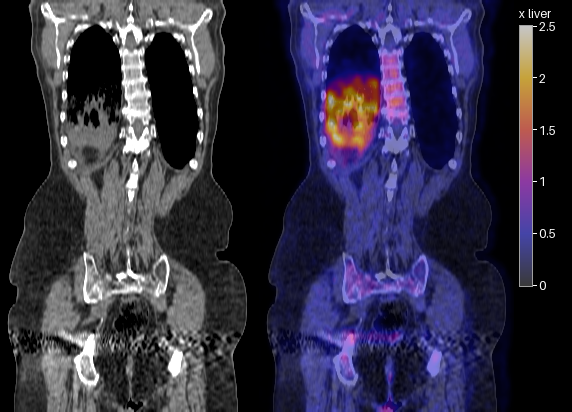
PET/CT with FDG, coronal reformat; CT on the left, PET fused with CT on the right.
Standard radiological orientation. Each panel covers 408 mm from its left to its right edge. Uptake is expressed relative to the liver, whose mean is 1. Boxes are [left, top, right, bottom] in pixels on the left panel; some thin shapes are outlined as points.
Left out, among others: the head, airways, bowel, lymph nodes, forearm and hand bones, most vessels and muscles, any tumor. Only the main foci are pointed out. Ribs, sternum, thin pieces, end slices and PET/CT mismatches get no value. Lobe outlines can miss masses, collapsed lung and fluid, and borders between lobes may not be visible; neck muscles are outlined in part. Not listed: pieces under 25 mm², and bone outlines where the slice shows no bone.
The plane lies in the back part of the trunk.
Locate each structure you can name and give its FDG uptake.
| Structure | Location | Uptake |
|---|---|---|
| left lower lobe | [146, 44, 196, 168] | mean uptake 0.2 times the liver's |
| right lower lobe | [68, 44, 119, 80] | mean uptake 0.3 times the liver's |
| left upper lobe | [153, 34, 185, 65] | - |
| right upper lobe | [71, 25, 112, 61] | mean uptake 0.2 times the liver's |
| left deep back muscles | [133, 156, 178, 271] and [134, 3, 153, 27] | mean uptake 0.3 times the liver's |
| right deep back muscles | [82, 156, 129, 271] and [107, 3, 127, 24] | mean uptake 0.4 times the liver's |
| left gluteus maximus | [168, 262, 204, 408] | mean uptake 0.3 times the liver's |
| right gluteus maximus | [42, 275, 77, 411] | mean uptake 0.4 times the liver's |
| right gluteus medius | [72, 256, 84, 292] | - |
| left ilium | [153, 256, 168, 292] | mean uptake 0.6 times the liver's |
| left ischium | [169, 350, 181, 377] | mean uptake 0.6 times the liver's |
| right hip bone | [75, 334, 98, 386] | mean uptake 0.6 times the liver's |
| right ilium | [84, 253, 100, 302] | mean uptake 0.7 times the liver's |
| sacrum | [100, 265, 158, 299] | mean uptake 0.7 times the liver's |
| left scapula | outline 207,9 209,9 209,11 211,12 211,15 210,16 209,21 202,21 201,22 201,24 199,24 198,25 198,27 196,28 195,33 193,34 193,36 192,37 192,40 193,41 193,43 194,44 195,49 197,53 197,55 198,56 198,68 199,69 199,71 196,71 196,59 195,58 194,53 193,52 193,47 191,43 191,31 190,30 188,30 188,28 187,27 180,27 180,25 179,24 172,24 172,22 171,21 170,22 170,24 171,19 173,19 173,21 174,22 181,22 181,24 182,25 195,25 196,24 196,22 198,22 199,21 199,19 201,19 202,18 202,16 204,15 204,12 206,12 207,11 | - |
| right scapula | outline 45,3 50,6 50,11 56,19 63,19 64,16 66,19 66,21 61,21 57,28 57,46 60,56 58,68 56,28 53,22 43,15 42,6 and [68, 16, 78, 18] and [80, 16, 85, 21] | - |
| vertebrae (parts of 13 levels) | [129, 3, 132, 8] and [127, 16, 132, 24] and [146, 19, 151, 27] and [111, 22, 141, 33] and [119, 31, 126, 52] and [134, 31, 141, 43] and [122, 50, 140, 68] and [122, 69, 142, 83] and [123, 78, 146, 96] and [125, 94, 150, 111] and [127, 112, 148, 124] and [125, 128, 150, 152] and [122, 147, 126, 152] and [147, 150, 148, 155] and [132, 159, 137, 171] and [127, 172, 137, 186] and [128, 190, 133, 199] | mean uptake 1.1 times the liver's |
| right ribs | [100, 22, 110, 27] and [75, 25, 86, 33] and [114, 34, 118, 40] and [67, 41, 72, 49] and [119, 50, 121, 55] and [64, 56, 69, 65] and [62, 72, 66, 80] and [62, 91, 66, 102] and [61, 112, 63, 121] and [120, 128, 124, 136] and [61, 137, 66, 146] and [68, 159, 74, 168] | - |
| left ribs | [156, 22, 163, 24] and [144, 34, 152, 40] and [174, 34, 184, 43] and [141, 47, 143, 55] and [185, 50, 190, 58] and [189, 66, 193, 74] and [193, 87, 197, 96] and [198, 109, 202, 118] and [150, 125, 155, 133] and [198, 131, 202, 143] and [191, 159, 196, 168] | - |
Increased uptake in the chest, right of the midline covers [67, 78, 119, 143] (peak over 2.5 x liver, where the scale ends). A focus of increased uptake lies in the lower chest or upper abdomen, right of the midline, at [96, 137, 100, 139]; peak uptake 2.1 times the liver's mean.